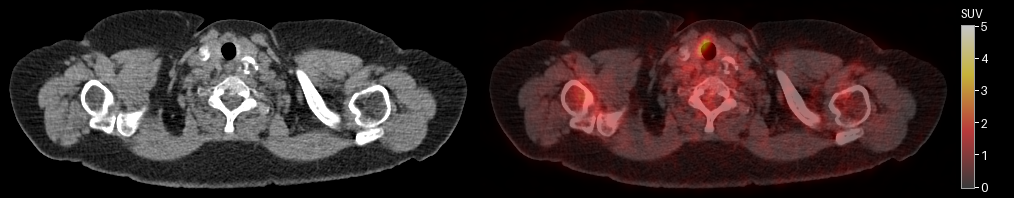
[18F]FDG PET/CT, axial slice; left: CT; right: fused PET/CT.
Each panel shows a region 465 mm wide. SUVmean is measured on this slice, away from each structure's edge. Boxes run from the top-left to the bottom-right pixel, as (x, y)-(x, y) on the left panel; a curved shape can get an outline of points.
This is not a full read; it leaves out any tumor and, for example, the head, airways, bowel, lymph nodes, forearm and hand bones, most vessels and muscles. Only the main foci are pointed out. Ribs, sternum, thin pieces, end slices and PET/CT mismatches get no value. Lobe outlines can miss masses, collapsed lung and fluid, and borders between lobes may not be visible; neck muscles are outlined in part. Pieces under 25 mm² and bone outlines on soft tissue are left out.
Level of the lower cervical spine.
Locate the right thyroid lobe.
At (211, 43)-(220, 69).
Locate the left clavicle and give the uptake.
Outline (297, 70) (304, 73) (325, 105) (342, 118) (340, 123) (331, 126) (318, 117) (308, 102); SUVmean about 0.8.
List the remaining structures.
Right deep back muscles (part): (198, 111)-(223, 133); SUVmean about 0.7
Right humerus: (81, 79)-(114, 121); SUVmean about 1.4
Vertebrae (parts of two levels): outline (229, 77) (248, 86) (248, 98) (255, 102) (234, 117) (232, 130) (225, 130) (227, 116) (220, 108) (209, 104) (208, 95) (199, 95) (198, 88) (214, 91) (216, 85) and (253, 91)-(263, 96) and (255, 103)-(268, 112); SUVmean about 1.4
Right clavicle: (116, 108)-(145, 134); SUVmean about 1.1
Left deep back muscles (part): (236, 114)-(261, 136); SUVmean about 0.6
Left humerus: (349, 85)-(390, 128); SUVmean about 0.9
Left scapula: (353, 120)-(381, 144)
Right scapula: (90, 110)-(116, 133)
Left thyroid lobe: (243, 41)-(255, 54)
Focal uptake in the lower neck, near the midline, next to the right thyroid lobe, at (220, 41)-(228, 48): peak SUV 3.3 in this picture.